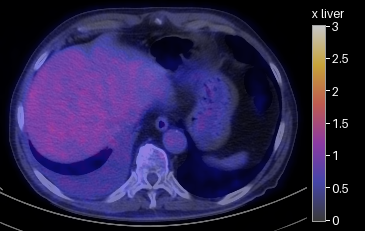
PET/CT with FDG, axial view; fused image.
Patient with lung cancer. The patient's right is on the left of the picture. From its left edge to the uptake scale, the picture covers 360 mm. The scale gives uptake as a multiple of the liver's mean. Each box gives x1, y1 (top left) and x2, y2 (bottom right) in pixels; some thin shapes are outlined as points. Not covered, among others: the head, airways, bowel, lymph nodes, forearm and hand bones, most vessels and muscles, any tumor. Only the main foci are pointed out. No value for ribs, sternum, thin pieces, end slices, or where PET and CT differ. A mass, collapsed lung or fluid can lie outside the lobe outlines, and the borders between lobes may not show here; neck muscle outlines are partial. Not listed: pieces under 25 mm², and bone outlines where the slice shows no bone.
Lower chest and upper abdomen.
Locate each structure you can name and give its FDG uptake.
Liver x1=25 y1=33 x2=166 y2=161: here 1.0 times the whole liver's mean. The left lower lobe is at outline 189,138 198,161 209,171 224,176 254,174 244,184 220,195 203,196 191,192 180,183 178,176 179,168 190,152 and x1=257 y1=147 x2=271 y2=171 and x1=263 y1=63 x2=274 y2=79, mean uptake 0.3 times the liver's. Right lower lobe at outline 32,149 38,157 62,166 73,166 99,156 100,159 106,158 89,171 62,173 44,165. Left upper lobe at x1=227 y1=36 x2=265 y2=66. The spleen is at x1=208 y1=152 x2=247 y2=167. The stomach is at x1=186 y1=68 x2=238 y2=149 and x1=149 y1=35 x2=201 y2=73, mean uptake 0.5 times the liver's. The aorta is at x1=162 y1=129 x2=187 y2=153, mean uptake 0.8 times the liver's. Inferior vena cava, x1=121 y1=108 x2=140 y2=126, mean uptake 0.8 times the liver's. Left deep back muscles, x1=157 y1=193 x2=193 y2=209, mean uptake 0.3 times the liver's. The right deep back muscles are at x1=111 y1=193 x2=148 y2=208, mean uptake 0.3 times the liver's. The vertebrae (parts of two levels) are at x1=128 y1=145 x2=175 y2=197 and x1=148 y1=192 x2=155 y2=206, mean uptake 0.6 times the liver's. The right ribs are at x1=34 y1=53 x2=46 y2=69 and x1=18 y1=106 x2=23 y2=129 and x1=34 y1=170 x2=70 y2=199 and outline 133,171 136,179 126,192 120,197 108,201 108,197 130,178. Left ribs at x1=270 y1=63 x2=281 y2=84 and x1=274 y1=123 x2=283 y2=150 and x1=167 y1=172 x2=188 y2=197 and outline 246,186 250,187 241,196 224,204 217,203 227,195.